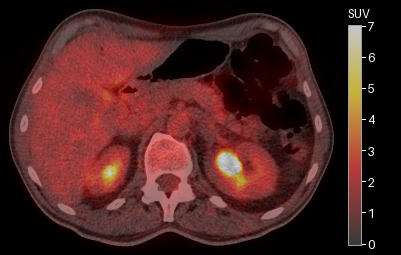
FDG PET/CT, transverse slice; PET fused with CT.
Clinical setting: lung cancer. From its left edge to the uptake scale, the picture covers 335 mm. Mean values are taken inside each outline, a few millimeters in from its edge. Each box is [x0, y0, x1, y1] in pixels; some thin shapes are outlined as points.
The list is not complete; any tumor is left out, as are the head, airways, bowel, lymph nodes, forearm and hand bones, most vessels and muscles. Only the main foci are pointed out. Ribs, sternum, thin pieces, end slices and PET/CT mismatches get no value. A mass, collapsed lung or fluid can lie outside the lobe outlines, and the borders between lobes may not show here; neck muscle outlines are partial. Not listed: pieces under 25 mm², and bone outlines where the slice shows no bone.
The slice passes through the abdomen.
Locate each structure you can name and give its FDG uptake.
Anatomy and uptake:
Gallbladder: [99, 90, 115, 111]; SUVmean about 2.7, above the liver
Left kidney: [206, 142, 276, 198]; SUVmean about 2.4, above the liver
Right kidney: [86, 145, 130, 194]; SUVmean about 3.1, above the liver
Liver: [29, 30, 179, 203]; SUVmean about 1.8
Pancreas: [137, 81, 224, 121]; SUVmean about 1.6, similar to the liver
Stomach: [134, 41, 231, 86]; SUVmean about 0.1, well below the liver
Aorta: [166, 113, 190, 135]; SUVmean about 1.9, similar to the liver
Inferior vena cava: [119, 113, 151, 135]; SUVmean about 1.9, similar to the liver
Left deep back muscles: [177, 199, 250, 232]; SUVmean about 0.8
Right deep back muscles: [89, 202, 159, 229]; SUVmean about 0.8
Right psoas: [136, 165, 142, 180]
Vertebrae (parts of two levels): [142, 133, 195, 203] and [152, 190, 185, 220]; SUVmean about 2.1
Right ribs: [32, 78, 41, 92] and [22, 115, 27, 131] and [28, 165, 41, 184] and [106, 199, 125, 209] and [57, 204, 74, 214]
Left ribs: [303, 81, 310, 95] and [316, 115, 321, 129] and [306, 164, 316, 181] and [210, 196, 225, 206] and [262, 207, 282, 218]
Increased uptake in or close to the left kidney lies at [216, 150, 245, 185]; peak over SUV 7, where the scale ends. Increased uptake in or close to the right kidney lies at [103, 165, 117, 180]; peak over SUV 7, where the scale ends.